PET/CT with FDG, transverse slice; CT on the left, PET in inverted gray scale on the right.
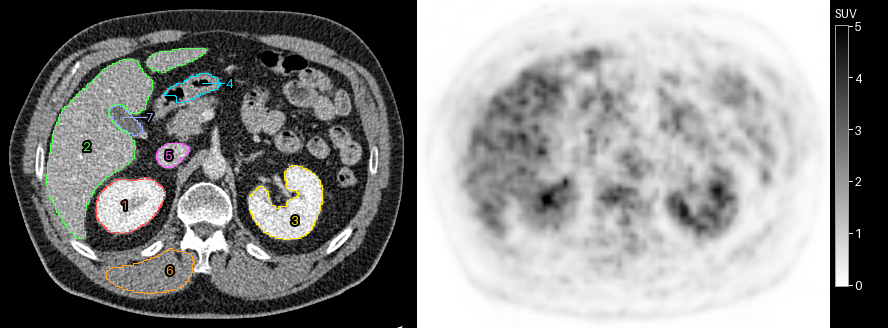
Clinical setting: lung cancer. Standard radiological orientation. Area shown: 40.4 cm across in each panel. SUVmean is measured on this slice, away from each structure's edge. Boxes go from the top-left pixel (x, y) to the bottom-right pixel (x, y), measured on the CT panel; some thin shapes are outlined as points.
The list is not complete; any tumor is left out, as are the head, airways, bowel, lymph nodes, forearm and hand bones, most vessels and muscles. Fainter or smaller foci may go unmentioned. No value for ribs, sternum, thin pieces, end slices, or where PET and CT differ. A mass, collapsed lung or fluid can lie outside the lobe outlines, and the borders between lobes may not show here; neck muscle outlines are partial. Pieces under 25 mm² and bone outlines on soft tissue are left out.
The slice passes through the abdomen.
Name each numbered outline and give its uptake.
1: right kidney, SUVmean about 2.6
2: liver, SUVmean about 2.5
3: left kidney, SUVmean about 2.8
4: stomach, SUVmean about 1.6
5: inferior vena cava, SUVmean about 1.6
6: right deep back muscles, SUVmean about 0.7
7: gallbladder, SUVmean about 2.0
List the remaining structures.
Left adrenal gland: (243, 151) to (262, 161)
Pancreas: (169, 97) to (215, 136); SUVmean about 1.9
Aorta: (203, 153) to (226, 178); SUVmean about 2.4
Portal and splenic vein: (203, 110) to (212, 119)
Left deep back muscles: (212, 248) to (302, 296); SUVmean about 0.5
Vertebrae (parts of two levels): (178, 182) to (231, 250) and (215, 230) to (228, 250) and (189, 237) to (218, 272); SUVmean about 2.3
Right ribs: (36, 143) to (43, 175) and (70, 240) to (95, 258) and (141, 242) to (160, 255)
Left ribs: (370, 146) to (377, 172) and (327, 228) to (351, 252) and (249, 245) to (269, 258)
On PET there is increased uptake at (263, 204) to (269, 216) and (296, 186) to (304, 196), in or next to the left kidney (brightest of these: peak SUV 4.7 in this picture). On PET there is increased uptake at (124, 192) to (136, 206), in or next to the right kidney (peak over SUV 5, where the scale ends).